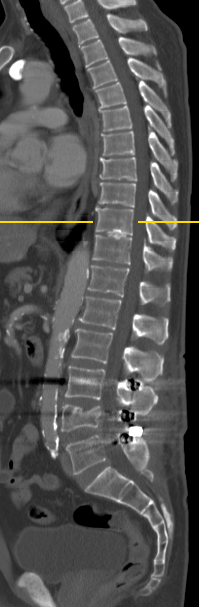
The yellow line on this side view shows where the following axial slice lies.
The slice is at T10.
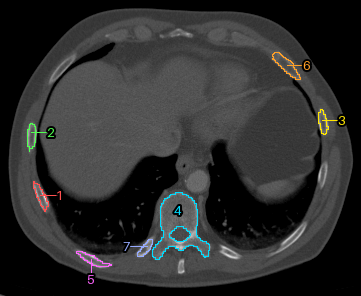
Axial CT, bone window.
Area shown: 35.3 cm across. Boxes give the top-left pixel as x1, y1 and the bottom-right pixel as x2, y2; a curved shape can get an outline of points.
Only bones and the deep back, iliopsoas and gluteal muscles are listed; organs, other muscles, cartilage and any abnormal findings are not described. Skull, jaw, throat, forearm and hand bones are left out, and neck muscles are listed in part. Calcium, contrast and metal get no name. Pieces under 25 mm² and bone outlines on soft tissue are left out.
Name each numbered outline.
1: right 8th rib
2: right 7th rib
3: left 7th rib
4: T10 vertebra
5: right 9th rib
6: left 6th rib
7: right 10th rib
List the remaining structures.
Part of T9: x1=178 y1=260 x2=183 y2=273
Left 8th rib: x1=318 y1=163 x2=326 y2=186
Left 9th rib: x1=269 y1=223 x2=305 y2=256
Left 10th rib: x1=220 y1=246 x2=240 y2=259
Right 6th rib: x1=49 y1=55 x2=74 y2=82
Sternum: x1=171 y1=29 x2=185 y2=35
Left deep back muscles: x1=186 y1=252 x2=239 y2=271
Right deep back muscles: x1=129 y1=252 x2=176 y2=273